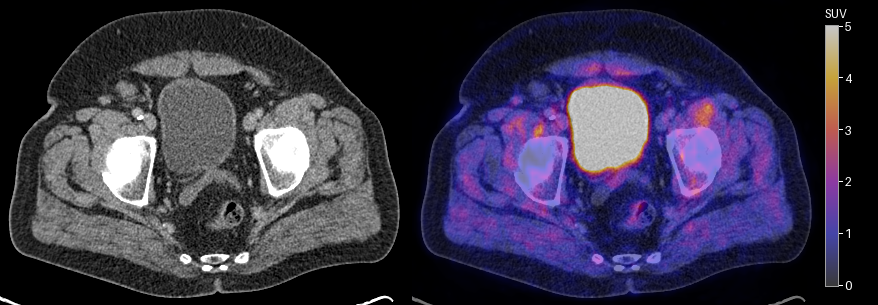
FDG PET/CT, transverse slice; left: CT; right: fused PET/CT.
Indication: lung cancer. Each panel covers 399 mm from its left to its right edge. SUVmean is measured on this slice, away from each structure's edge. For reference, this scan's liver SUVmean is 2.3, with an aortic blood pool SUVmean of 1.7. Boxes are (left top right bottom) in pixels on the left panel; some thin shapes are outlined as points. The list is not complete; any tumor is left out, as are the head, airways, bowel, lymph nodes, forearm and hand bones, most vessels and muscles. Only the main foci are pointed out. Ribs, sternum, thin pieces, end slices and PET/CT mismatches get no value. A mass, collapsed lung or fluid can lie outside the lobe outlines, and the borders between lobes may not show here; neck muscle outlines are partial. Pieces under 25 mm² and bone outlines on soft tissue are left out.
Pelvic level.
Anatomy and uptake:
Urinary bladder: (160 81 235 172); peak above SUV 5, the top of the scale
Left external iliac or femoral artery: (255 107 263 117)
Right external iliac or femoral artery: (132 107 143 119)
Left external iliac or femoral vein: (244 113 257 129)
Right external iliac or femoral vein: (143 113 155 129)
Left gluteus maximus: (253 190 377 268); SUVmean 1.2
Right gluteus maximus: (36 201 180 273); SUVmean 1.2
Left gluteus medius: (321 126 362 197); SUVmean 1.4
Right gluteus medius: (41 146 80 202); SUVmean 1.4
Left gluteus minimus: (300 121 334 191); SUVmean 1.5
Right gluteus minimus: (73 155 112 199); SUVmean 1.1
Left iliopsoas: (261 98 315 126); SUVmean 2.2
Right iliopsoas: (93 110 138 134); SUVmean 1.9
Left ilium and acetabulum: (253 126 308 196); SUVmean 1.5
Right ilium and acetabulum: (104 135 155 206); SUVmean 1.1
Sacrum: (201 254 228 269) and (235 252 248 262) and (179 254 191 263)
Right femur: (103 149 131 174); SUVmean 0.6